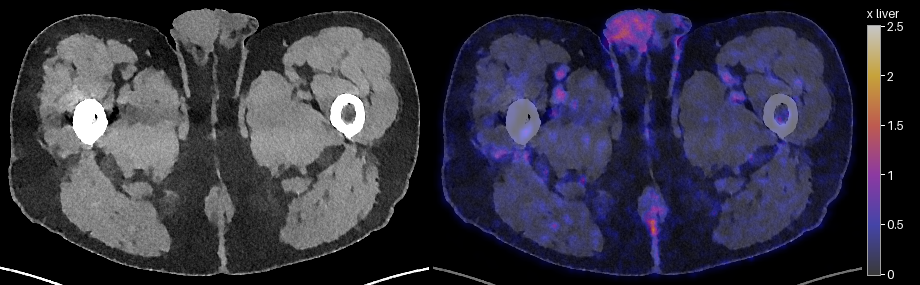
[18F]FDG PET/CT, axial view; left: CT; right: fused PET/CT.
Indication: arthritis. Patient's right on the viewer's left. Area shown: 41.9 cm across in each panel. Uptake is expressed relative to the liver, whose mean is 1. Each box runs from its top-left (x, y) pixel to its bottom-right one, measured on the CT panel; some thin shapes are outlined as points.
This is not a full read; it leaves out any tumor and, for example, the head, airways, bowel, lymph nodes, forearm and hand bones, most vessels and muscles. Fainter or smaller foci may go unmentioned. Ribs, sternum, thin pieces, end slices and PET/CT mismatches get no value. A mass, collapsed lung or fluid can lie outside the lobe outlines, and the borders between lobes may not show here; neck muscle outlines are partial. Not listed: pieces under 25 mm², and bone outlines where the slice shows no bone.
Upper thighs.
[{"structure": "left gluteus maximus", "location": "(289, 152) to (372, 241)", "uptake": "mean uptake 0.2 times the liver's"}, {"structure": "right gluteus maximus", "location": "(67, 165) to (166, 253)", "uptake": "mean uptake 0.2 times the liver's"}, {"structure": "left femur", "location": "(331, 91) to (365, 136)", "uptake": "mean uptake 0.2 times the liver's"}, {"structure": "right femur", "location": "(73, 97) to (107, 144)", "uptake": "mean uptake 0.2 times the liver's"}]